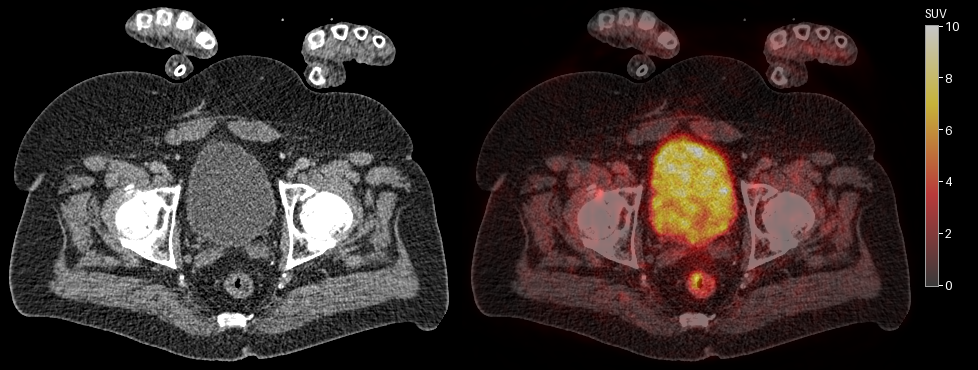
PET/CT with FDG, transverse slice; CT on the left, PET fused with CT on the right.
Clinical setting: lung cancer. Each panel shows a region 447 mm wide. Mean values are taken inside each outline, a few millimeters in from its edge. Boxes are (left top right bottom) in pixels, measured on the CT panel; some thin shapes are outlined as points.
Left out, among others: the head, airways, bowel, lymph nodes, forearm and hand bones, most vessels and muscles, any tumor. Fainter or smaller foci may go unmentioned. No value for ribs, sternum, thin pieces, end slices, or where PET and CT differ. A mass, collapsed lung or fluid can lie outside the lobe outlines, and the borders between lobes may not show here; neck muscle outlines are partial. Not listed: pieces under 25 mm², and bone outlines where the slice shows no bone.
The slice passes through the pelvis.
The urinary bladder is at (187 142 274 240), peak above SUV 10, the top of the scale. Left external iliac or femoral artery at (296 158 310 169). Right external iliac or femoral artery at (150 162 163 172). Left external iliac or femoral vein: (287 167 297 177). Right external iliac or femoral vein: (161 168 172 180). The left gluteus maximus is at (261 262 414 332), SUVmean 0.8. Right gluteus maximus, (57 272 206 334), SUVmean 0.8. The left gluteus medius is at (355 224 380 264). Right gluteus medius, (64 208 106 266), SUVmean 1.1. Left gluteus minimus: (351 207 370 241). The right gluteus minimus is at outline 91,207 101,224 129,254 117,254 96,234 90,220, SUVmean 1.1. Left iliopsoas (305 161 352 187): SUVmean 1.5. Right iliopsoas, (108 161 152 187), SUVmean 1.4. The left hip bone around the acetabulum is at (279 181 335 269), SUVmean 1.2. The right ilium and acetabulum are at (124 185 180 267), SUVmean 1.1. Sacrum, (218 313 250 326), SUVmean 0.8. The left femur is at (300 190 352 240), SUVmean 0.9. The right femur is at (113 197 158 240), SUVmean 0.8.
There is increased uptake outside the named organs at (228 271 241 290) (peak SUV 7.6 in this picture).